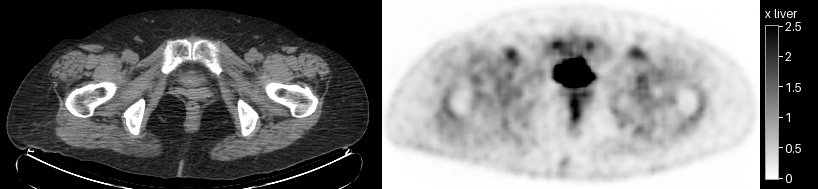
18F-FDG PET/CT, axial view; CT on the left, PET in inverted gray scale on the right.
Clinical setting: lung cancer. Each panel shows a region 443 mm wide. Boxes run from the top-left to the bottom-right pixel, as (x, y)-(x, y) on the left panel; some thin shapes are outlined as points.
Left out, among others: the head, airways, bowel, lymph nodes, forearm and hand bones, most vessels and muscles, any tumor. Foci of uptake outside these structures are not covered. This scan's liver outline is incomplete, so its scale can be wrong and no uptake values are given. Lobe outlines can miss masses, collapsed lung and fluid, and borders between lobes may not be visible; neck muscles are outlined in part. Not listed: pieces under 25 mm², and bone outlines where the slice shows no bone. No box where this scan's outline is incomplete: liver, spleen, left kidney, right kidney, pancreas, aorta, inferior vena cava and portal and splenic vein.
Pelvic level.
[{"structure": "bladder", "location": "(177, 66)-(205, 80)"}, {"structure": "left femoral artery", "location": "(254, 51)-(260, 58)"}, {"structure": "right femoral artery", "location": "(123, 50)-(131, 59)"}, {"structure": "left femoral vein", "location": "(245, 52)-(253, 60)"}, {"structure": "right femoral vein", "location": "(130, 54)-(137, 60)"}, {"structure": "left gluteus maximus", "location": "(212, 120)-(309, 160)"}, {"structure": "right gluteus maximus", "location": "(59, 116)-(160, 156)"}, {"structure": "left iliopsoas muscle", "location": "(263, 54)-(291, 80)"}, {"structure": "right iliopsoas muscle", "location": "(95, 54)-(121, 76)"}, {"structure": "left pubis", "location": "(192, 40)-(220, 73)"}, {"structure": "left ischium", "location": "(238, 100)-(257, 135)"}, {"structure": "right pubis", "location": "(162, 40)-(190, 73)"}, {"structure": "right ischium", "location": "(124, 99)-(144, 135)"}, {"structure": "left femur", "location": "(266, 82)-(317, 117)"}, {"structure": "right femur", "location": "(66, 81)-(116, 117)"}]